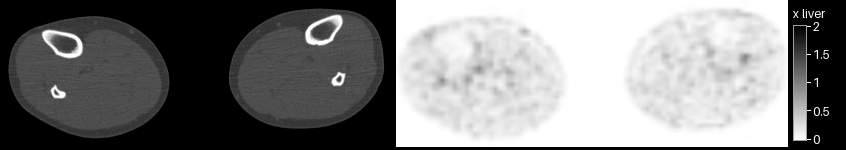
FDG PET/CT, axial view (bone window); CT on the left, PET in inverted gray scale on the right.
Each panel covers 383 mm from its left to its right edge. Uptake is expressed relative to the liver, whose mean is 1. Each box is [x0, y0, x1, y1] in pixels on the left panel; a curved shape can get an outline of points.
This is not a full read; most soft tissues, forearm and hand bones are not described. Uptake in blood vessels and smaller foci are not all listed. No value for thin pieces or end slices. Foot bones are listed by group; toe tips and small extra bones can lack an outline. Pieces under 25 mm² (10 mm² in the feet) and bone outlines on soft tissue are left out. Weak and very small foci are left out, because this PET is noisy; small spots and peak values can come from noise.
The slice passes through the lower legs.
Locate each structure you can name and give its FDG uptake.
The left fibula is at [331, 71, 345, 86]. Right fibula at [50, 85, 65, 99]. Left tibia, [304, 14, 343, 46], about 0.1 x liver. Right tibia, [41, 29, 83, 59], about 0.1 x liver.